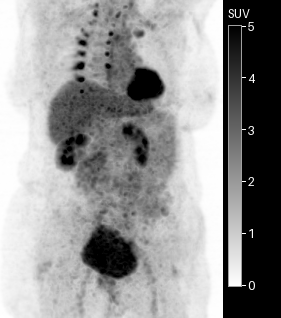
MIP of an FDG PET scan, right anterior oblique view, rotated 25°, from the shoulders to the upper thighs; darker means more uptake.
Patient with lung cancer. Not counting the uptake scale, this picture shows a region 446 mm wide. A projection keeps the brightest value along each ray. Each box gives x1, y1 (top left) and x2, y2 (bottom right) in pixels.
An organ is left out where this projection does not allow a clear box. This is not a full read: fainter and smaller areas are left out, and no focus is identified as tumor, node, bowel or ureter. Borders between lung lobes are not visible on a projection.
Heart, x1=103 y1=56 x2=168 y2=110, peak above SUV 5, the top of the scale. The liver is at x1=46 y1=78 x2=149 y2=147, projected value about SUV 3.3. Left kidney x1=117 y1=121 x2=152 y2=174: peak above SUV 5, the top of the scale. The right kidney is at x1=53 y1=130 x2=94 y2=174, peak above SUV 5, the top of the scale. Urinary bladder x1=81 y1=226 x2=139 y2=281: peak above SUV 5, the top of the scale.
A focus of increased uptake lies in the chest, right of the midline, at x1=74 y1=61 x2=85 y2=69; peak above SUV 5, the top of the scale. A focus of increased uptake lies over the left lower lobe, at x1=104 y1=62 x2=110 y2=68; peak above SUV 5, the top of the scale. A focus of increased uptake lies in the chest, right of the midline, at x1=76 y1=76 x2=84 y2=82; peak above SUV 5, the top of the scale. A focus of increased uptake lies in the chest, right of the midline, at x1=78 y1=40 x2=86 y2=45; peak above SUV 5, the top of the scale.